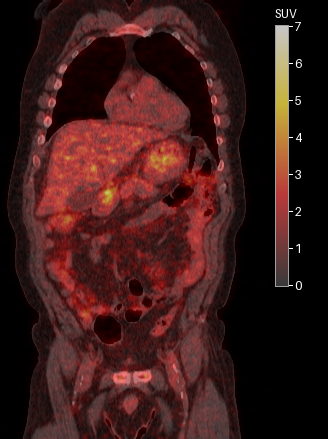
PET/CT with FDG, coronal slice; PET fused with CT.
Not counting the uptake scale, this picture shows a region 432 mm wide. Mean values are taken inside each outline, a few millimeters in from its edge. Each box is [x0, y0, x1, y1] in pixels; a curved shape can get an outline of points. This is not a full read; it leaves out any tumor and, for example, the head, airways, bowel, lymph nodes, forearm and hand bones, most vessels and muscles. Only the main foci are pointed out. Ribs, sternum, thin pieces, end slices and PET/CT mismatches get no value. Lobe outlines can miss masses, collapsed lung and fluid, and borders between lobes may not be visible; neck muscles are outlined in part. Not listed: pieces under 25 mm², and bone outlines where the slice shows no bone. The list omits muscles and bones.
The plane lies in the front part of the trunk.
| Structure | Location | Uptake |
|---|---|---|
| gallbladder | [67, 189, 94, 211] | SUVmean 1.4, below the liver |
| liver | [36, 122, 167, 215] | SUVmean 2.2 |
| left lower lobe | [192, 126, 217, 158] | SUVmean 0.4, well below the liver |
| right lower lobe | outline 54,113 82,114 87,119 67,121 46,138 48,129 52,125 | SUVmean 0.3, well below the liver |
| right middle lobe | [53, 86, 110, 119] | SUVmean 0.4, well below the liver |
| left upper lobe | [135, 34, 214, 128] | SUVmean 0.4, well below the liver |
| right upper lobe | [62, 38, 124, 87] | SUVmean 0.4, well below the liver |
| pancreas | [119, 178, 158, 198] | SUVmean 1.8, below the liver |
| stomach | [143, 141, 185, 183] and [102, 193, 118, 213] | SUVmean 2.7; in or next to it: peak SUV 6.1 in this picture |
| myocardium | [143, 92, 189, 130] | SUVmean 1.4, below the liver |
| right atrium | [102, 83, 128, 121] | SUVmean 1.5, below the liver |
| left ventricle | [155, 98, 182, 125] | SUVmean 1.5, below the liver |
| right ventricle | [124, 81, 162, 125] | SUVmean 1.7, below the liver |
| aorta | [123, 73, 129, 78] | - |
| left external iliac or femoral artery | [168, 351, 183, 384] | - |
| right external iliac or femoral artery | [76, 356, 89, 387] | - |
| left femoral vein | [165, 360, 176, 382] | SUVmean 1.7, below the liver |
| right femoral vein | [83, 364, 94, 387] | SUVmean 1.4, below the liver |
| pulmonary artery | [141, 75, 157, 82] | - |